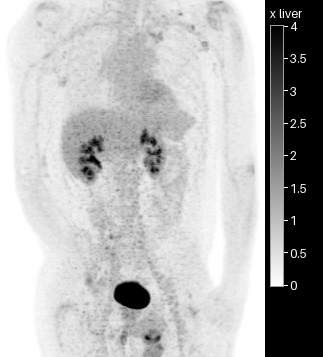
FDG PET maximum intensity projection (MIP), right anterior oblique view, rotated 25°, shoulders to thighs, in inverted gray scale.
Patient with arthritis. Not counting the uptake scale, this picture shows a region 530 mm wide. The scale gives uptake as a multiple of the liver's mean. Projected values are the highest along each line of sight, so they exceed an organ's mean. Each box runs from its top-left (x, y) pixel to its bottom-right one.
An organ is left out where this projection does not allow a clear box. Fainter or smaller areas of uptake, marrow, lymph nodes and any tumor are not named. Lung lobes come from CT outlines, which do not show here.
Heart, (110, 66) to (181, 122), peak uptake 2.0 times the liver's mean. Liver, (59, 105) to (174, 184), projected value about 1.3 x the liver's mean. The left kidney is at (134, 124) to (169, 180), peak above 4 times the liver's mean, the top of the scale. The right kidney is at (71, 131) to (110, 188), peak above 4 times the liver's mean, the top of the scale. Urinary bladder (111, 280) to (152, 311): peak above 4 times the liver's mean, the top of the scale.
There is a focus of increased uptake in the region below the hip bones, near the midline (peak above 4 times the liver's mean, the top of the scale), at (143, 329) to (161, 343).